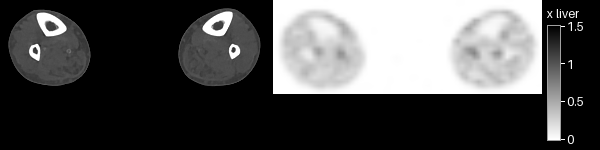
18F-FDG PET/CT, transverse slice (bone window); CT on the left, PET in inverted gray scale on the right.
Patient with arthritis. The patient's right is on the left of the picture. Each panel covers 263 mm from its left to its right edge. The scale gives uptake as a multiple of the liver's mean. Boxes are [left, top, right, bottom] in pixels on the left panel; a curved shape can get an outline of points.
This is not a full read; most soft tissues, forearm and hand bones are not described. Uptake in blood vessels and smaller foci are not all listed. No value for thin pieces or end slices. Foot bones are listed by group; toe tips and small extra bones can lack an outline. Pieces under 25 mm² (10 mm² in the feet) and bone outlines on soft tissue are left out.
Lower legs.
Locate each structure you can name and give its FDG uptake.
Outlined structures:
- Left fibula: [229, 43, 240, 58]
- Right fibula: [29, 43, 40, 59]
- Left tibia: [203, 9, 232, 36]; about 0.1 x liver
- Right tibia: [35, 11, 67, 36]; about 0.1 x liver